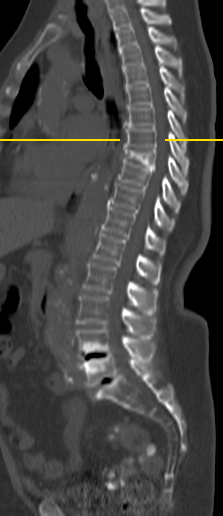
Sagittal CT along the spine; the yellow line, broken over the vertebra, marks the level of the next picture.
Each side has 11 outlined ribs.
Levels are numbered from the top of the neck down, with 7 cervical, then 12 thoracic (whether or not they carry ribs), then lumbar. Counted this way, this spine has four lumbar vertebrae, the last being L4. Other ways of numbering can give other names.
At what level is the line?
The line crosses the T7 vertebral body.
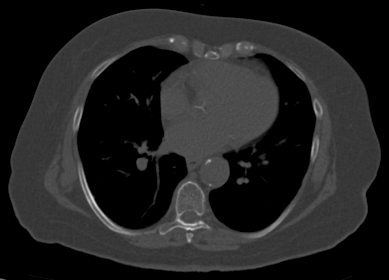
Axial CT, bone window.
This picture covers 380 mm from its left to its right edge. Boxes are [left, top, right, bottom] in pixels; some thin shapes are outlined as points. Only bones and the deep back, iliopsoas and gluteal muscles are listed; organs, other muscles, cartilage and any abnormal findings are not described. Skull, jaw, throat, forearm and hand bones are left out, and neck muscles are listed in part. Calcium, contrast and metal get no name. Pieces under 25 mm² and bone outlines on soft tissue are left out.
Anatomy:
- Part of T6: [187, 232, 192, 241]
- T7 vertebra: [159, 182, 211, 235]
- Left 5th rib: [289, 65, 304, 81]
- Left 6th rib: [313, 99, 321, 118]
- Left 7th rib: [312, 137, 318, 162]
- Left 8th rib: [252, 208, 291, 236]
- Right 5th rib: [90, 57, 115, 78]
- Right 6th rib: [73, 106, 81, 131]
- Right 7th rib: outline 79,163 87,188 104,216 119,228 138,232 138,235 111,230 101,221 85,196 79,179
- Sternum: [205, 50, 218, 58]
- Left deep back muscles: [195, 231, 229, 245]
- Right deep back muscles: [150, 229, 184, 244]